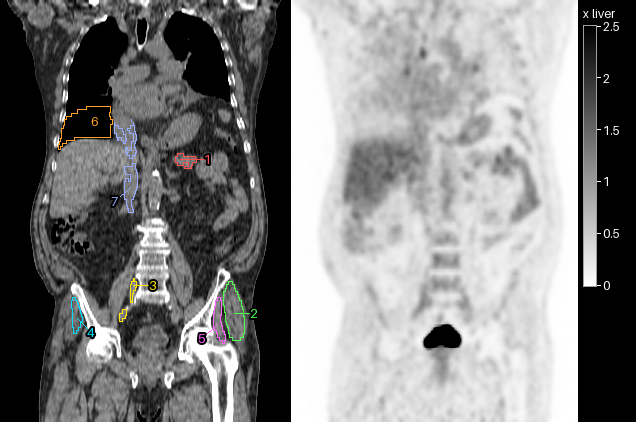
FDG PET/CT, coronal reformat; CT on the left, PET in inverted gray scale on the right.
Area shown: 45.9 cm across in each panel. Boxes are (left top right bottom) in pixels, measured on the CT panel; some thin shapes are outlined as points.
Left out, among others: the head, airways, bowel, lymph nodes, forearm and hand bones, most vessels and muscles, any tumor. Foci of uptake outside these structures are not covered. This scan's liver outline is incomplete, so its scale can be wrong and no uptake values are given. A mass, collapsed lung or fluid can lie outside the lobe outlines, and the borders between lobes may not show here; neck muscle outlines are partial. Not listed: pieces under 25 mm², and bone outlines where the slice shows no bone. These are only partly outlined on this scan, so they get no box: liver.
The plane lies in the middle of the trunk.
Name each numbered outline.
1: pancreas
2: left gluteus medius
3: right iliac vein
4: right gluteus minimus
5: left gluteus minimus
6: right lower lobe
7: inferior vena cava
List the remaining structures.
Left adrenal gland: (166 169 180 177)
Urinary bladder: (133 325 167 349)
Left lower lobe: (225 97 229 99)
Right middle lobe: (67 81 110 115)
Left upper lobe: (165 13 229 96)
Right upper lobe: (68 19 126 90)
Spleen: (218 109 230 121)
Stomach: (160 113 200 149)
Left atrium: (121 84 164 118)
Right atrium: (113 109 131 127)
Aorta: (147 163 162 208) and (144 41 169 55)
Left iliac artery: (178 309 181 315)
Right iliac artery: (126 303 131 308)
Left iliac vein: (168 291 178 324)
Portal and splenic vein: (171 156 174 162)
Pulmonary artery: (118 66 148 83) and (158 59 178 74)
Right gluteus medius: (64 303 68 315)
Left iliopsoas: outline 172,238 189,269 191,278 190,299 192,303 198,297 206,296 213,278 216,278 214,293 190,321 184,321 181,303 177,299 171,283
Right iliopsoas: (86 269 130 327) and (77 359 93 383)
Left ilium and acetabulum: outline 220,269 224,269 229,277 216,294 210,319 212,333 209,333 208,337 196,337 195,340 183,347 192,359 192,362 187,362 186,358 179,358 178,355 184,325 187,322 191,322 211,299
Left inferior pubic (ischiopubic) ramus: (164 372 173 387)
Right ilium and acetabulum: outline 72,284 79,284 91,315 99,327 112,328 113,331 117,331 120,355 116,355 114,346 108,346 107,343 102,343 101,340 93,340 78,297 72,293
Right inferior pubic (ischiopubic) ramus: (130 372 137 387)
Right clavicle: (89 0 97 5)
Left femur: (187 334 237 421)
Right femur: (86 338 111 358)
Left humerus: (239 0 255 8)
Vertebrae (parts of four levels): (139 0 149 5) and (141 228 167 246) and (137 250 169 268) and (136 275 167 293)
Right ribs: (96 16 105 21) and (81 28 87 33) and (73 44 77 49) and (66 59 71 65) and (64 75 67 80) and (63 91 67 102) and (60 113 64 121) and (54 138 58 146) and (52 163 55 171) and (43 197 47 202)
Left ribs: (182 9 194 15) and (214 31 221 37) and (221 44 227 49) and (225 59 231 65) and (228 75 234 83) and (231 94 236 105) and (237 119 244 127) and (245 141 249 152) and (250 178 254 187)